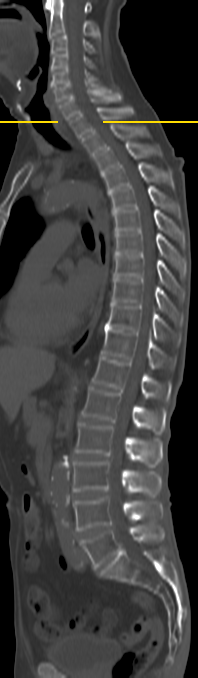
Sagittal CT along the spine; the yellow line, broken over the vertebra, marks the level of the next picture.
The line runs through the body of T1.
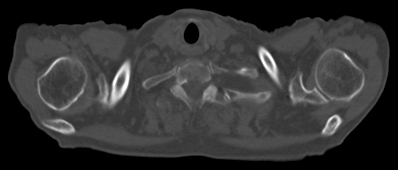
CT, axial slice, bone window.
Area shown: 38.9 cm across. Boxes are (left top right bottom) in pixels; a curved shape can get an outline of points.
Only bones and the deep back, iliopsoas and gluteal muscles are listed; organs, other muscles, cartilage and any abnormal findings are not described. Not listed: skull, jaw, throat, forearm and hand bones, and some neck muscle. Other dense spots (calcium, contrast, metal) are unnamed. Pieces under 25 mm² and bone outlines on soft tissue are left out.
Anatomy:
T1 vertebra: (170 63 210 108) and (199 92 210 105)
Part of T2: (204 84 227 105)
Left 1st rib: (236 68 257 77)
Left 2nd rib: (224 90 270 102)
Right 1st rib: (142 70 173 88)
Left clavicle: (258 46 281 88)
Right clavicle: (108 59 130 108)
Left humerus: (314 48 364 102)
Right humerus: (37 56 87 111)
Left scapula: (289 75 330 104) and (321 114 342 135)
Right scapula: (81 79 108 109) and (44 118 74 134)
Left deep back muscles: (201 106 230 131)
Right deep back muscles: (162 103 187 130)